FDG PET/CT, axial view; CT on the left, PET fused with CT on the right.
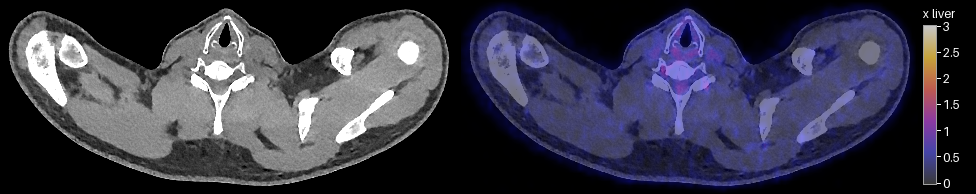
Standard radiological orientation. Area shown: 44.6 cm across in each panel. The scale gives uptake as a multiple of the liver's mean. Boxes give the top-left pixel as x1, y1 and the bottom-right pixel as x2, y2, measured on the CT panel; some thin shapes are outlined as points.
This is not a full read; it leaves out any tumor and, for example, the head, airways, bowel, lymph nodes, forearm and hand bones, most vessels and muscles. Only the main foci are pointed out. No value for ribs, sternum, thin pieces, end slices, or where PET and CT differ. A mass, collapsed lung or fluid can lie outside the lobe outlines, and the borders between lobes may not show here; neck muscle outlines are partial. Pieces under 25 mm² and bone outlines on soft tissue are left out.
Level of the lower cervical spine.
| Structure | Location | Uptake |
|---|---|---|
| left paraspinal muscles (part) | x1=225 y1=101 x2=253 y2=137 | about 0.3 x liver |
| right paraspinal muscles (part) | x1=183 y1=98 x2=210 y2=131 | about 0.3 x liver |
| left clavicle | x1=329 y1=47 x2=357 y2=73 | about 0.3 x liver |
| right clavicle | x1=60 y1=34 x2=90 y2=66 | about 0.3 x liver |
| left humerus | x1=390 y1=36 x2=423 y2=69 | about 0.1 x liver |
| left scapula | outline 386,91 392,91 391,98 363,120 363,130 354,138 338,144 335,142 336,134 and x1=300 y1=97 x2=323 y2=141 | about 0.4 x liver |
| right scapula | x1=24 y1=26 x2=69 y2=110 | about 0.2 x liver |
| cervical vertebrae (parts of two levels) | x1=194 y1=59 x2=243 y2=79 and outline 192,74 202,79 215,96 223,96 233,82 243,77 254,77 245,89 232,91 220,113 220,132 215,132 213,127 215,107 209,91 190,83 | about 0.6 x liver |